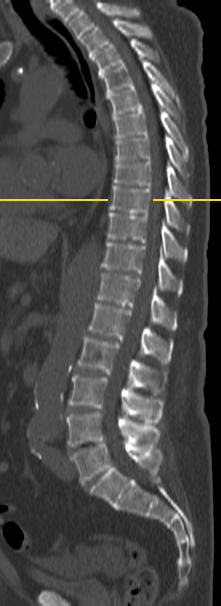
The yellow line on this side view shows where the following axial slice lies.
The line runs through the body of T9.
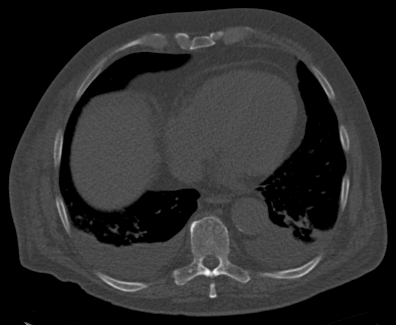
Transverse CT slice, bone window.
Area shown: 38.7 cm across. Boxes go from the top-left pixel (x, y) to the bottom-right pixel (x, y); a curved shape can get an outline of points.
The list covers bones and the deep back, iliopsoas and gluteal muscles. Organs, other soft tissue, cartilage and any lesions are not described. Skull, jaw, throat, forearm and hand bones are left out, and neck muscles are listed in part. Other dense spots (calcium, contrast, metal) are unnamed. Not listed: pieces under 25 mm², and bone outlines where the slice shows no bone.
Structures:
- Part of T8: (209, 283) to (216, 297)
- T9 vertebra: (175, 217) to (249, 283)
- Left 6th rib: (314, 67) to (334, 99)
- Left 7th rib: (340, 126) to (348, 151)
- Left 8th rib: (341, 177) to (348, 210)
- Left 9th rib: outline (318, 257) (320, 257) (319, 260) (302, 276) (285, 278) (258, 276) (259, 272) (300, 268)
- Right 6th rib: (75, 61) to (102, 99)
- Right 7th rib: (53, 131) to (62, 166)
- Right 8th rib: (57, 198) to (69, 234)
- Right 9th rib: outline (98, 274) (118, 281) (149, 284) (139, 290) (120, 290) (107, 283)
- Sternum: (186, 34) to (216, 49)
- Left deep back muscles: (218, 278) to (265, 297)
- Right deep back muscles: (158, 278) to (206, 297)